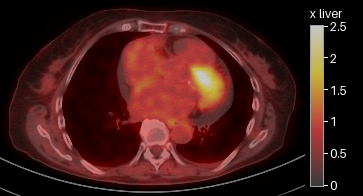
[18F]FDG PET/CT, transverse slice; PET fused with CT.
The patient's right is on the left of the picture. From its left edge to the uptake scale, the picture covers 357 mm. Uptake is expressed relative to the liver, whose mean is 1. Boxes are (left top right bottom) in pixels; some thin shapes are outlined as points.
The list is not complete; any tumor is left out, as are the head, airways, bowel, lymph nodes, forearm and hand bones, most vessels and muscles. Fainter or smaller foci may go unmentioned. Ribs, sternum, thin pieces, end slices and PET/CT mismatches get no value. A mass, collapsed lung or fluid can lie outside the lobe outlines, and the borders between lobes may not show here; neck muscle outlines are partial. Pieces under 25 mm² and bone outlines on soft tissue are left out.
The slice passes through the chest.
Lower lobe of the left lung (177 106 252 164): about 0.3 x liver. Lower lobe of the right lung, (63 95 140 165), about 0.3 x liver. Middle lobe of the right lung (63 32 147 99): about 0.2 x liver. The upper lobe of the left lung is at outline 200,36 220,46 243,69 252,86 250,106 232,106 235,82 230,66. Heart muscle, (189 68 223 107), peak above the display maximum of 2.5 x liver. The left atrium is at (131 82 194 119), about 0.9 x liver. The right atrium is at (120 42 157 85), about 0.9 x liver. The left ventricle is at (186 74 189 81). Right ventricle (174 40 213 67): about 0.8 x liver. Aorta (171 123 191 144) and (159 59 180 78): about 0.8 x liver. Left paraspinal muscles, (161 161 190 176), about 0.7 x liver. The right paraspinal muscles are at (128 162 153 175), about 0.7 x liver. The left scapula is at (250 130 267 147). The right scapula is at (37 125 71 159). Sternum: (138 21 166 32). Vertebrae (parts of two levels): (142 120 167 144) and (144 148 151 156) and (161 150 168 156) and (146 156 168 168). The right ribs are at (66 55 82 83) and (56 98 61 112) and (58 117 64 128) and (63 134 71 148) and (134 144 144 160) and (81 160 104 174). Left ribs: (226 48 241 64) and (251 79 258 91) and (252 99 258 110) and (246 119 254 135) and (168 145 180 162) and (213 150 236 170).